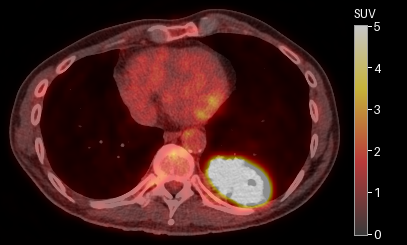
18F-FDG PET/CT, transverse slice; fused image.
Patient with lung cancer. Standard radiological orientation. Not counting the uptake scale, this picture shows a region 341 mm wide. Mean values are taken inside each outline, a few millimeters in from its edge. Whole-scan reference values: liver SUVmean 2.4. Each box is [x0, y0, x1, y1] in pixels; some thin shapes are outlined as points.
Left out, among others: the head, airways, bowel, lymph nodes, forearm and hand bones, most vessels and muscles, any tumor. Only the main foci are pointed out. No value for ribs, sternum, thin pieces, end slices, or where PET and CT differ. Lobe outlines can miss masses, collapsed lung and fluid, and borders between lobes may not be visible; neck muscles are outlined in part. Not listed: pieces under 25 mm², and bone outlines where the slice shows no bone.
Chest.
The lower lobe of the left lung is at [200, 85, 310, 197], mean SUV 0.5, well below the liver. Lower lobe of the right lung [42, 68, 162, 197]: mean SUV 0.4, well below the liver. Middle lobe of the right lung: [69, 50, 118, 73]. Upper lobe of the left lung, [202, 33, 307, 106], mean SUV 0.3, well below the liver. Heart muscle, outline 199,45 215,48 222,54 229,65 232,92 212,117 198,123 182,123 166,110 163,91 183,54, mean SUV 1.5, below the liver. Right atrium, [117, 78, 155, 118], mean SUV 1.5, below the liver. The left ventricle is at [173, 53, 224, 115], mean SUV 1.6, below the liver. Right ventricle [128, 47, 190, 95]: mean SUV 1.5, below the liver. Aorta, [180, 128, 205, 152], mean SUV 1.8, below the liver. IVC: [131, 113, 156, 126]. The left paraspinal muscles are at [176, 204, 224, 224], mean SUV 0.8. The right paraspinal muscles are at [123, 202, 167, 221], mean SUV 0.8. Sternum: [164, 22, 200, 40]. Vertebrae (parts of two levels) at outline 171,144 181,147 192,158 192,172 187,180 193,194 176,197 183,184 173,178 164,182 165,190 172,197 156,195 145,206 140,206 140,199 157,186 154,159 160,148 and [166, 201, 179, 217]. Right ribs: [57, 56, 75, 72] and [36, 79, 47, 95] and [31, 104, 39, 124] and [36, 138, 42, 161] and [48, 173, 72, 200] and outline 149,175 153,178 153,184 136,201 105,207 89,204 119,198. Left ribs: [279, 47, 298, 63] and [305, 71, 315, 86] and [310, 101, 316, 120] and [311, 134, 316, 157] and [282, 170, 304, 200] and outline 196,178 221,201 237,208 252,208 253,212 234,214 207,204 193,186.
Increased uptake in the chest, left of the midline, next to the lower lobe of the left lung and a left rib covers [206, 157, 271, 206] (peak above the display maximum of SUV 5).